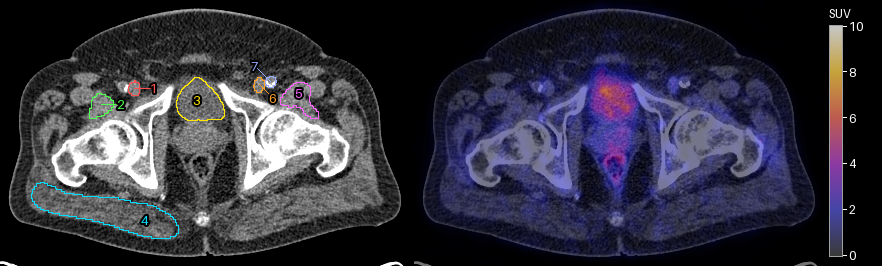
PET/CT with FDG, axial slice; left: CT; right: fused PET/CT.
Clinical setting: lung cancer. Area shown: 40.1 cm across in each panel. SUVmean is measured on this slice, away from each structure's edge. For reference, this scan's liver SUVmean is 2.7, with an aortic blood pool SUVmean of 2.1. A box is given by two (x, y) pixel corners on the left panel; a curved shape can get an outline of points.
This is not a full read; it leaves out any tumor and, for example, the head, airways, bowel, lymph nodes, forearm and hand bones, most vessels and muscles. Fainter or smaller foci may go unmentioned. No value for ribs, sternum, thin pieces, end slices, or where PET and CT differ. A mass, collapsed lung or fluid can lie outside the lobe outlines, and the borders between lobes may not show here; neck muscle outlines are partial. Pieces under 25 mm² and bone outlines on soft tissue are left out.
Pelvis.
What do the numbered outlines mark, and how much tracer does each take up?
1: right femoral vein
2: right iliopsoas, SUVmean 0.9
3: urinary bladder, peak SUV 6.6 in this picture
4: right gluteus maximus, SUVmean 0.7
5: left iliopsoas, SUVmean 0.8
6: left femoral vein
7: left femoral artery
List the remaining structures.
Right femoral artery: (117, 82)-(127, 92)
Left gluteus maximus: (226, 163)-(373, 238); SUVmean 0.7
Left acetabulum, superior pubic ramus and ischium: outline (217, 83) (224, 83) (233, 93) (267, 103) (272, 108) (268, 116) (259, 120) (255, 139) (284, 157) (284, 165) (247, 190) (243, 190) (248, 162) (246, 123) (226, 104); SUVmean 1.1
Right acetabulum, superior pubic ramus and ischium: outline (169, 85) (173, 86) (172, 101) (152, 123) (156, 188) (146, 188) (120, 170) (119, 165) (143, 145) (143, 136) (133, 124) (131, 113) (155, 100); SUVmean 1.2
Coccyx or lowest sacrum: (197, 213)-(208, 224)
Left femur: (260, 110)-(349, 176); SUVmean 0.6
Right femur: (52, 119)-(136, 186); SUVmean 0.7
There is also increased uptake at (200, 154)-(209, 161) (peak SUV 4.7 in this picture).